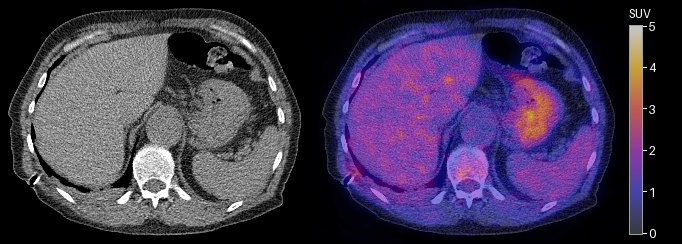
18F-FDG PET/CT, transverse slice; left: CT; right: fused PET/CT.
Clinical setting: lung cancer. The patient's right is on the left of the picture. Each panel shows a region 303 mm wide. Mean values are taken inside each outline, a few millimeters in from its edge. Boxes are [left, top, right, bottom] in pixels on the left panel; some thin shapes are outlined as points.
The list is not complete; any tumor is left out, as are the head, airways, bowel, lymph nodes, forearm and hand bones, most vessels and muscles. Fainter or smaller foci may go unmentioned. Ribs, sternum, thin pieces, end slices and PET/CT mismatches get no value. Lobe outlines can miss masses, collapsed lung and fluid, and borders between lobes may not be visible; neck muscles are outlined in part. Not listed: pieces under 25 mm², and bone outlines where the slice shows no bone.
The slice passes through the abdomen.
Structures:
Liver: [34, 34, 168, 185]; SUVmean 1.8
Right lower lobe: [112, 165, 131, 187] and [40, 159, 71, 185]
Spleen: [192, 126, 278, 198]; SUVmean 1.7
Stomach: [191, 79, 250, 145]; SUVmean 2.6; within 1 cm of its outline or inside it: peak SUV 4.0 in this picture
Aorta: [146, 111, 181, 145]; SUVmean 1.2
Inferior vena cava: [122, 112, 136, 124]
Left deep back muscles: [158, 199, 217, 224]; SUVmean 0.9
Right deep back muscles: [92, 202, 150, 221]; SUVmean 1.0
Vertebra: [132, 149, 174, 207]; SUVmean 2.1
Right ribs: [38, 72, 45, 85] and [29, 102, 34, 111] and [28, 134, 33, 150] and [57, 188, 73, 201] and [117, 191, 131, 203]
Left ribs: [268, 77, 274, 90] and [279, 108, 284, 121] and [274, 151, 281, 168] and [173, 183, 190, 199] and [228, 200, 242, 210]